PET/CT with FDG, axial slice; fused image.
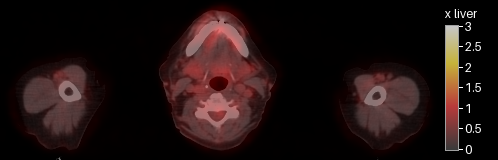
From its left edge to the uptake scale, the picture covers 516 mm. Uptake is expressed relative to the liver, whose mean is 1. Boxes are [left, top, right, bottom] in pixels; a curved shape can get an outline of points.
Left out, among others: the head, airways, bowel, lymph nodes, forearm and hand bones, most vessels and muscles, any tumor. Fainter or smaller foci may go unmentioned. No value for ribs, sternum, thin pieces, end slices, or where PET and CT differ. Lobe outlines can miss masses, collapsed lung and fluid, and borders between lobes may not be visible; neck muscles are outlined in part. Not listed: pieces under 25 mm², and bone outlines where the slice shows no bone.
Level of the middle cervical spine.
Left humerus [365, 85, 386, 105]: mean uptake 0.2 times the liver's. Right humerus, [58, 81, 79, 101], mean uptake 0.2 times the liver's. The cervical vertebrae (parts of two levels) are at [210, 93, 221, 99] and [195, 99, 237, 128].